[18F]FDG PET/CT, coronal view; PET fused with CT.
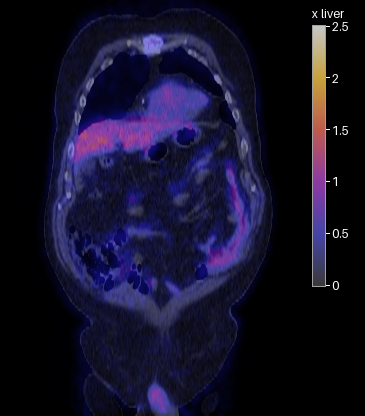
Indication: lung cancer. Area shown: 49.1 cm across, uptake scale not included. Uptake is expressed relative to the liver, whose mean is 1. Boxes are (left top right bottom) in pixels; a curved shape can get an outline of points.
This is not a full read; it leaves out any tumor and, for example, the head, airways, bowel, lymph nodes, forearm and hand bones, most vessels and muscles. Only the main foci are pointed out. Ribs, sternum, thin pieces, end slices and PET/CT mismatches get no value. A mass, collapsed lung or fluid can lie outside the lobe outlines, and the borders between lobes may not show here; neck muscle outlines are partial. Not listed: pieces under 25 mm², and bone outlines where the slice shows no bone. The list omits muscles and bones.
The plane lies in the front part of the trunk.
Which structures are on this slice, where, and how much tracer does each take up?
The gallbladder is at (81 160 95 174), mean uptake 0.4 times the liver's. Liver, outline 94,122 183,122 183,127 180,127 179,130 171,130 168,137 163,137 162,140 152,143 151,146 136,149 135,152 126,152 124,149 125,144 119,140 115,144 117,149 114,149 113,152 103,152 102,155 93,155 92,159 86,159 80,166 79,177 81,178 80,184 82,187 77,190 73,171 76,144 82,131 85,131, here 0.9 times the whole liver's mean. Right lower lobe: (99 109 107 115). Right middle lobe, (80 81 143 130), mean uptake 0.2 times the liver's. The left upper lobe is at outline 176,50 182,50 186,56 189,56 190,59 195,59 196,63 203,66 215,83 218,84 220,93 212,93 211,90 207,90 203,83 199,83 192,74 187,74 186,71 160,71 163,59 166,56 170,56 171,53 175,53 and (220 103 235 127), mean uptake 0.1 times the liver's. Right upper lobe (91 56 147 93): mean uptake 0.2 times the liver's. Stomach (173 125 200 149) and (144 141 169 162): mean uptake 0.4 times the liver's. Myocardium: (182 91 207 115). Left ventricle: (193 97 201 105). Right ventricle, (144 81 195 121), mean uptake 0.7 times the liver's.